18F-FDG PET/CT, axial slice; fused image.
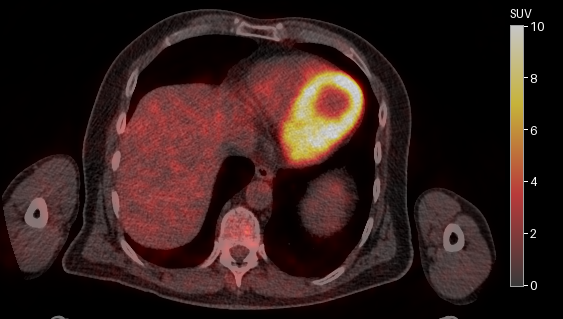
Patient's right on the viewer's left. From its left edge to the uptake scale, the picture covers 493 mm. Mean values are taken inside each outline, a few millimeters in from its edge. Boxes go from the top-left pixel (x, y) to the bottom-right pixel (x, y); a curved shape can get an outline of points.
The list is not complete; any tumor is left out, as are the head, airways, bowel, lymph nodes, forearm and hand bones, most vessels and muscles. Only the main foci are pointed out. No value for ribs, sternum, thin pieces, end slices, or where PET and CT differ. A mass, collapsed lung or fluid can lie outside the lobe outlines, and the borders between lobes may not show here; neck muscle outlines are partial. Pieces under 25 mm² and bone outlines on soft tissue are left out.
Lower chest and upper abdomen.
On this slice:
- Liver: (118, 84) to (237, 248); SUVmean 2.0
- Left lower lobe: (264, 156) to (373, 275); SUVmean 0.4
- Right lower lobe: outline (232, 156) (248, 159) (253, 164) (253, 174) (220, 207) (214, 223) (213, 245) (205, 259) (191, 266) (161, 266) (144, 259) (132, 248) (127, 236) (144, 249) (170, 250) (191, 243) (203, 228) (221, 167); SUVmean 0.5
- Right middle lobe: (131, 36) to (254, 111); SUVmean 0.2
- Left upper lobe: outline (298, 44) (331, 47) (364, 73) (377, 104) (373, 160) (335, 157) (349, 145) (363, 123) (365, 93) (347, 71); SUVmean 0.4
- Spleen: (304, 178) to (345, 231); SUVmean 1.2
- Myocardium: outline (334, 72) (350, 76) (362, 93) (362, 111) (356, 125) (327, 157) (311, 165) (292, 165) (278, 146) (278, 127) (306, 87); SUVmean 6.5
- Left ventricle: (292, 81) to (354, 149); SUVmean 5.8
- Right ventricle: (243, 56) to (334, 125); SUVmean 2.1
- Aorta: (246, 181) to (273, 209); SUVmean 1.2
- Inferior vena cava: (228, 127) to (256, 155); SUVmean 1.2
- Left deep back muscles: (244, 270) to (300, 294); SUVmean 1.1
- Right deep back muscles: (175, 267) to (233, 289); SUVmean 1.1
- Left humerus: (443, 224) to (463, 252); SUVmean 0.4
- Right humerus: (25, 198) to (47, 228); SUVmean 0.7
- Sternum: (237, 22) to (278, 39)
- Vertebrae (parts of two levels): (218, 207) to (259, 262) and (220, 261) to (256, 285); SUVmean 2.2
- Right ribs: (126, 72) to (136, 95) and (117, 113) to (125, 134) and (112, 152) to (119, 171) and (112, 192) to (119, 217) and (121, 241) to (143, 265) and (201, 242) to (219, 266)
- Left ribs: (347, 50) to (370, 77) and (378, 104) to (385, 126) and (374, 143) to (380, 163) and (372, 179) to (379, 202) and (358, 218) to (371, 246) and (258, 244) to (266, 259) and (312, 267) to (342, 285)